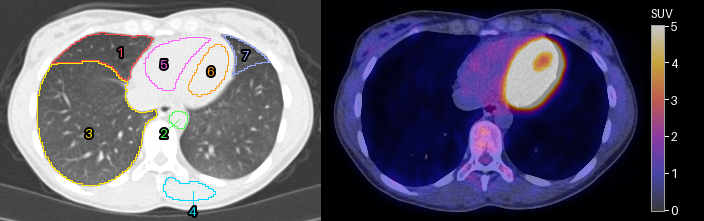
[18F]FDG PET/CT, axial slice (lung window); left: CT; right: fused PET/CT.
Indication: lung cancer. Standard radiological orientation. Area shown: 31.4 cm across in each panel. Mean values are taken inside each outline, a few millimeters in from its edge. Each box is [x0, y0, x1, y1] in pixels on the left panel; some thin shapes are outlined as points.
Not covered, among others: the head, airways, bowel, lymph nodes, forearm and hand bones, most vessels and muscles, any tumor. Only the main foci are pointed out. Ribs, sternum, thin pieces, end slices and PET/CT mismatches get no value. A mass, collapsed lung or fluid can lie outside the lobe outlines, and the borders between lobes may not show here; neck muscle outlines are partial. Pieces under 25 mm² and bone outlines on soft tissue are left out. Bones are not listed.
Thoracic level.
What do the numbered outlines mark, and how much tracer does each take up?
1: right middle lobe, SUVmean 0.5
2: aorta, SUVmean 1.0
3: right lower lobe, SUVmean 0.5
4: left deep back muscles, SUVmean 0.7
5: right ventricle, SUVmean 1.6
6: left ventricle, above SUV 5, the top of the scale
7: left upper lobe
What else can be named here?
Left lower lobe: [180, 63, 282, 179]; SUVmean 0.5
Myocardium: outline 212,38 224,40 233,51 235,63 230,80 221,94 210,102 188,105 174,93 177,80 186,64; above SUV 5, the top of the scale
Inferior vena cava: [128, 89, 158, 110]; SUVmean 1.1
Right deep back muscles: [112, 175, 156, 200]; SUVmean 0.8